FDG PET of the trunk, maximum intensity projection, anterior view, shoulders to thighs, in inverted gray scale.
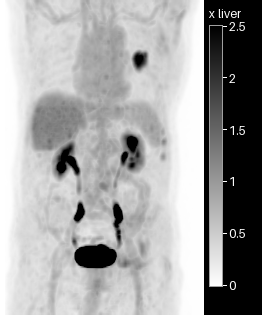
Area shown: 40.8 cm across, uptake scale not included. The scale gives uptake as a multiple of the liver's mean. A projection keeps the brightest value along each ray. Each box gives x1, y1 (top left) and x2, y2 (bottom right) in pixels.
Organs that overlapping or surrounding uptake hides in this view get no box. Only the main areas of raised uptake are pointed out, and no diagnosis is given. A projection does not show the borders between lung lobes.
| Structure | Location | Uptake |
|---|---|---|
| heart | x1=71 y1=67 x2=134 y2=108 | up to 1.1 x liver |
| liver | x1=30 y1=93 x2=108 y2=158 | around 1.1 on the scale as projected |
| spleen | x1=118 y1=100 x2=162 y2=158 | around 0.8 on the scale as projected |
| left kidney | x1=117 y1=129 x2=144 y2=175 | peak above the display maximum of 2.5 x liver |
| right kidney | x1=51 y1=139 x2=78 y2=183 | peak above the display maximum of 2.5 x liver |
| bladder | x1=73 y1=244 x2=117 y2=268 | peak above the display maximum of 2.5 x liver |
A focus of increased uptake lies in the left lung field, in or next to the lower lobe of the left lung, at x1=132 y1=52 x2=147 y2=70; peak above the display maximum of 2.5 x liver.
Further increased uptake at x1=73 y1=202 x2=84 y2=223 (peak above the display maximum of 2.5 x liver) lies outside the named organs, though on this projection it may overlap them. There is also increased uptake at x1=112 y1=204 x2=123 y2=240 on this projection (peak above the display maximum of 2.5 x liver).